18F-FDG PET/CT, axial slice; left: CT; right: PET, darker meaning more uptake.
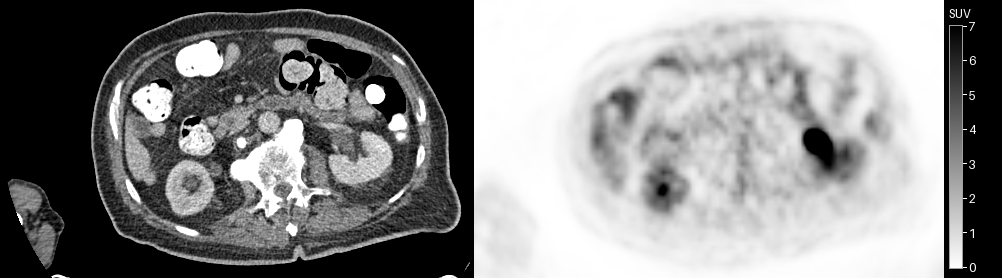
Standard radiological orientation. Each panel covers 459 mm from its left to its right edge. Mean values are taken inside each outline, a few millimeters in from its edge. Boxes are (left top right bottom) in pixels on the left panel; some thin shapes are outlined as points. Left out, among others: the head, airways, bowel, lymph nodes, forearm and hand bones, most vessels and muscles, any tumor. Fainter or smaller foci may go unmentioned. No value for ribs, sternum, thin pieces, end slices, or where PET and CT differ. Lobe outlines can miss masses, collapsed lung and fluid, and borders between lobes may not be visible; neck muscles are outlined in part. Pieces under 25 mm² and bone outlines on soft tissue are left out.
The slice passes through the abdomen.
[{"structure": "left kidney", "location": "(329 131 391 184)", "uptake": "SUVmean 3.9, above the liver"}, {"structure": "right kidney", "location": "(166 160 213 215)", "uptake": "SUVmean 3.8, above the liver"}, {"structure": "liver", "location": "(124 125 153 182)", "uptake": "SUVmean 2.9 away from the focus"}, {"structure": "aorta", "location": "(258 111 279 131)", "uptake": "SUVmean 2.3, below the liver"}, {"structure": "inferior vena cava", "location": "(229 119 247 130)"}, {"structure": "left deep back muscles", "location": "(298 196 362 235)", "uptake": "SUVmean 0.9"}, {"structure": "right deep back muscles", "location": "(221 214 287 245)", "uptake": "SUVmean 1.0"}, {"structure": "left psoas", "location": "(311 159 327 182)", "uptake": "SUVmean 1.8"}, {"structure": "right psoas", "location": "(243 183 254 198)"}, {"structure": "vertebrae (parts of two levels)", "location": "(241 134 330 216) and (286 223 296 233)", "uptake": "SUVmean 1.9"}, {"structure": "right ribs", "location": "(111 105 116 136) and (126 179 139 201) and (177 226 196 235)"}, {"structure": "left ribs", "location": "(417 99 424 119) and (417 146 424 164) and (389 191 402 201)"}]
Increased uptake in or close to the left kidney lies at (328 125 377 174); peak above SUV 7, the top of the scale. On PET there is increased uptake at (176 168 197 207), in or next to the right kidney (peak above SUV 7, the top of the scale).
There is a focus of increased uptake at the edge of the liver (peak SUV 4.7 in this picture), at (121 134 127 144).
There is increased uptake outside the named organs at (137 91 160 117), (322 91 330 102) and (187 59 197 64) (brightest of these: peak SUV 5.4 in this picture).